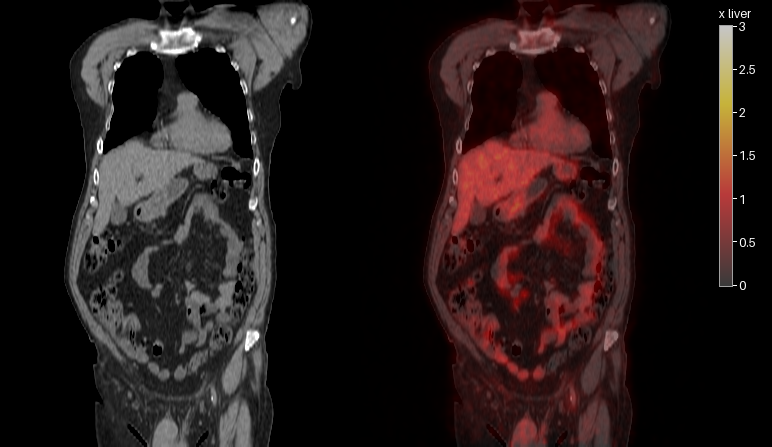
18F-FDG PET/CT, coronal view; left: CT; right: fused PET/CT.
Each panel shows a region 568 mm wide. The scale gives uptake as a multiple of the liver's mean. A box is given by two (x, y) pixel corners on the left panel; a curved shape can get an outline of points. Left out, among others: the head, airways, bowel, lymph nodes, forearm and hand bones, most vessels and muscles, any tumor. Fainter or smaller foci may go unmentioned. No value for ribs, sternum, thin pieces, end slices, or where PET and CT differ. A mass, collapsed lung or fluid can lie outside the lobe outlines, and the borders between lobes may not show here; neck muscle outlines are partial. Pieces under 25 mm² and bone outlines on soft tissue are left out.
The plane lies in the front part of the trunk.
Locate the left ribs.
At (216, 47)-(224, 52) and (232, 63)-(238, 71) and (240, 81)-(246, 93) and (247, 109)-(251, 121) and (251, 134)-(255, 143) and (254, 159)-(258, 174) and (250, 200)-(256, 208).
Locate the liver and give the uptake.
At (92, 141)-(202, 233); mean uptake on this slice 1.0 times the whole liver's mean.
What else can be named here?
Gallbladder: (110, 203)-(126, 224); mean uptake 0.4 times the liver's
Left ventricle: (211, 128)-(227, 146)
Left femoral artery: (211, 388)-(215, 405)
Right atrium: (152, 134)-(160, 140)
Right ribs: (127, 50)-(135, 55) and (115, 63)-(120, 68) and (109, 81)-(113, 93) and (106, 119)-(109, 130) and (98, 141)-(102, 152) and (94, 169)-(97, 183)
Stomach: (143, 178)-(187, 218) and (193, 159)-(216, 180); mean uptake 0.7 times the liver's
Pulmonary artery: (178, 94)-(197, 102)
Myocardium: (201, 119)-(232, 152)
Left upper lobe: (177, 50)-(252, 155); mean uptake 0.2 times the liver's
Right middle lobe: (103, 100)-(156, 152); mean uptake 0.2 times the liver's
Right ventricle: (165, 100)-(212, 152); mean uptake 0.7 times the liver's
Right upper lobe: (112, 53)-(161, 102); mean uptake 0.2 times the liver's
Pancreas: (159, 206)-(167, 218)
Sternum: (155, 28)-(195, 55)
Left ilium: (246, 331)-(258, 349); mean uptake 0.3 times the liver's
Left iliopsoas: (224, 344)-(241, 393); mean uptake 0.2 times the liver's